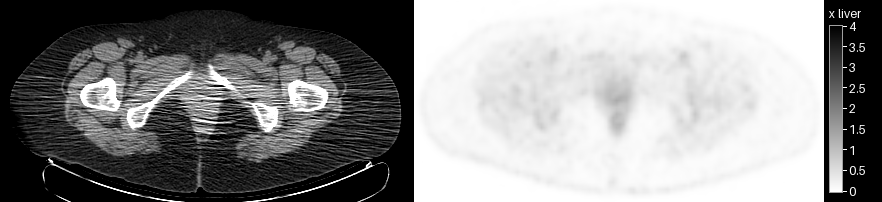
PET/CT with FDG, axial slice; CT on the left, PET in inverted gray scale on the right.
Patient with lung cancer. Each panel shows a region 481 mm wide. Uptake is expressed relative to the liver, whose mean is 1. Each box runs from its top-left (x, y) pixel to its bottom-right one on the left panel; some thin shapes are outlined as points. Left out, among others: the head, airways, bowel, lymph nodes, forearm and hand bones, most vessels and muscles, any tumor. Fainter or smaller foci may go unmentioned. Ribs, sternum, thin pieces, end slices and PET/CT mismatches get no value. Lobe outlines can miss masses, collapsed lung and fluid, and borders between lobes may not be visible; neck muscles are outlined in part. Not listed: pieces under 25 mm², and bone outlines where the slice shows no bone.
Pelvic level.
Anatomy and uptake:
- Left gluteus maximus: (239, 118) to (328, 160); mean uptake 0.3 times the liver's
- Right gluteus maximus: (71, 112) to (157, 154); mean uptake 0.3 times the liver's
- Left iliopsoas: (281, 63) to (300, 80); mean uptake 0.3 times the liver's
- Right iliopsoas: (109, 63) to (125, 80); mean uptake 0.4 times the liver's
- Left ischium: (247, 102) to (277, 131); mean uptake 0.4 times the liver's
- Left inferior pubic (ischiopubic) ramus: outline (210, 66) (234, 87) (236, 93) (212, 82) (209, 75)
- Right inferior pubic (ischiopubic) ramus and ischium: outline (188, 72) (190, 75) (187, 79) (153, 105) (141, 126) (130, 126) (127, 120) (129, 109) (152, 101) (168, 84); mean uptake 0.6 times the liver's
- Left femur: (288, 80) to (328, 111); mean uptake 0.4 times the liver's
- Right femur: (80, 78) to (119, 110); mean uptake 0.5 times the liver's